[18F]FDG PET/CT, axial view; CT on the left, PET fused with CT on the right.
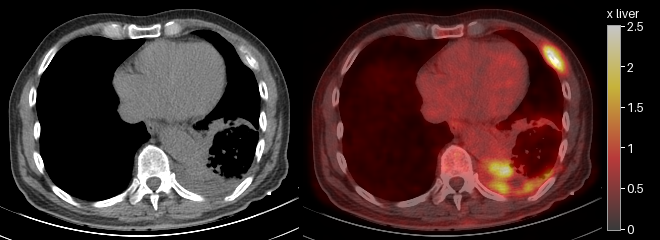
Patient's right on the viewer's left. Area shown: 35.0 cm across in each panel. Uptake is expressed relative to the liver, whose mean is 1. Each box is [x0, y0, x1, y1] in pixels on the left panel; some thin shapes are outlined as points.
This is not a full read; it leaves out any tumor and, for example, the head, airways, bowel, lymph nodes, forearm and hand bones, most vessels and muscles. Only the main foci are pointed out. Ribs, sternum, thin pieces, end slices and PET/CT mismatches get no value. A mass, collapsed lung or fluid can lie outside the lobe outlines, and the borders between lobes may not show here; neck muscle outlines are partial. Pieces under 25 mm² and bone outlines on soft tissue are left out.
Chest.
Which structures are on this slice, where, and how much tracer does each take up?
On this slice:
Right lower lobe: [36, 75, 149, 200]; mean uptake 0.3 times the liver's
Right middle lobe: [40, 36, 144, 84]; mean uptake 0.3 times the liver's
Left upper lobe: outline 200,30 220,35 253,73 259,95 258,113 221,112 215,109 228,84 226,59 212,42 195,33; mean uptake 0.3 times the liver's
Myocardium: outline 197,43 209,44 221,55 226,71 225,87 220,100 210,112 202,117 182,120 177,116 194,113 209,102 219,80 219,67 215,58 205,49 196,49 181,64 168,95 168,108 161,101 161,88 173,61 185,49; mean uptake 0.6 times the liver's
Right atrium: [114, 74, 159, 118]; mean uptake 0.7 times the liver's
Left ventricle: [169, 50, 218, 116]; mean uptake 0.7 times the liver's
Right ventricle: [128, 41, 190, 98]; mean uptake 0.6 times the liver's
Aorta: [162, 130, 203, 165]; mean uptake 0.7 times the liver's
Inferior vena cava: [118, 104, 143, 122]
Left deep back muscles: [159, 197, 201, 216]; mean uptake 0.3 times the liver's
Right deep back muscles: [112, 200, 151, 217]; mean uptake 0.3 times the liver's
Sternum: [128, 25, 160, 38]
Vertebrae (parts of two levels): [130, 146, 169, 203] and [151, 195, 157, 209]; mean uptake 0.8 times the liver's
Right ribs: [39, 51, 52, 74] and [30, 89, 35, 107] and [35, 123, 39, 139] and [34, 154, 43, 173] and outline 136,178 138,180 136,188 122,200 106,206 95,205 98,202 114,198 126,192 and [53, 187, 77, 206]
Left ribs: [247, 55, 257, 68] and [259, 83, 267, 100] and [260, 113, 265, 130] and [256, 141, 263, 161] and outline 172,174 176,182 182,188 197,195 200,199 187,198 172,187 170,182 and [225, 178, 250, 201]
A focus of increased uptake lies in the chest, left of the midline, next to the left upper lobe, at [241, 46, 260, 71]; peak above 2.5 times the liver's mean, the top of the scale. Focal uptake in the chest, left of the midline, next to the aorta, at [185, 162, 209, 193]: peak uptake 2.3 times the liver's mean. A focus of increased uptake lies in the chest, left of the midline, at [222, 183, 229, 190]; peak uptake 1.7 times the liver's mean.